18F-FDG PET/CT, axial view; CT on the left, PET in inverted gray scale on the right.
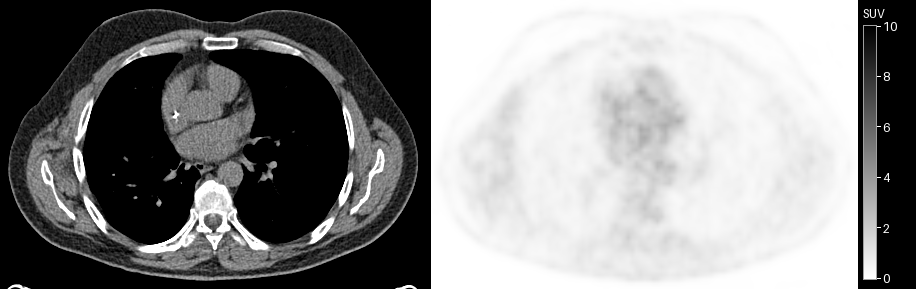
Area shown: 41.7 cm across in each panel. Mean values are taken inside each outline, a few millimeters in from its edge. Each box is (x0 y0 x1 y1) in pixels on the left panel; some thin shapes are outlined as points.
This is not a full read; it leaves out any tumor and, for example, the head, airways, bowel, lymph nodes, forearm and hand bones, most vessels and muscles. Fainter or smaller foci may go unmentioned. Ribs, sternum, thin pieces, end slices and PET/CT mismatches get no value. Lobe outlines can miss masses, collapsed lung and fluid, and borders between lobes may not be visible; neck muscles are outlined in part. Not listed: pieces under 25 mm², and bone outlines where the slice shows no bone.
Thoracic level.
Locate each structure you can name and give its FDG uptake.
Lower lobe of the left lung, (235 151 346 242), mean SUV 0.4. Lower lobe of the right lung (84 111 198 243): mean SUV 0.5. The middle lobe of the right lung is at (90 58 174 128), mean SUV 0.4. Upper lobe of the left lung (210 49 348 165): mean SUV 0.4. Upper lobe of the right lung: (149 54 180 63). Left atrium (184 121 238 159): mean SUV 2.2. Right atrium (161 81 183 126): mean SUV 1.7. The aorta is at (184 92 220 120) and (218 161 243 186), mean SUV 2.0. Right ventricular outflow tract where it becomes the main pulmonary artery (201 64 240 99): mean SUV 1.9. The left paraspinal muscles are at (219 238 258 263), mean SUV 1.0. Right paraspinal muscles (175 237 209 259): mean SUV 1.1. The left scapula is at outline 379,150 384,157 383,167 372,176 367,198 355,211 351,212 366,193 369,173 376,162. Right scapula at outline 44,161 52,175 53,187 57,197 73,214 74,218 70,217 59,206 52,187 44,181 41,172. Sternum at (203 37 237 49). Vertebrae (parts of two levels): (196 181 220 193) and (215 186 231 208) and (195 187 212 205) and (196 211 211 231) and (218 217 229 231) and (207 234 221 248) and (182 234 194 245) and (235 237 243 242). Right ribs: (122 49 146 65) and (76 100 92 140) and (73 149 84 182) and (85 198 106 233) and outline 192,210 196,218 195,223 177,248 142,250 141,248 162,243 176,235 189,221. The left ribs are at (293 49 300 54) and (343 107 352 148) and (339 174 351 206) and outline 233,210 242,227 265,244 265,247 254,248 250,245 229,219 and (310 220 332 243).